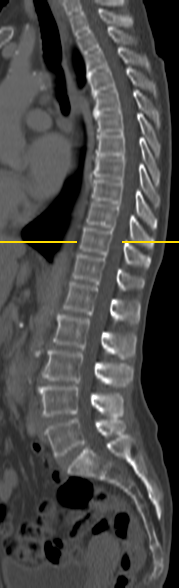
Sagittal CT along the spine; the yellow line, broken over the vertebra, marks the level of the next picture.
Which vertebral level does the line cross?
The line crosses the T11 vertebral body.
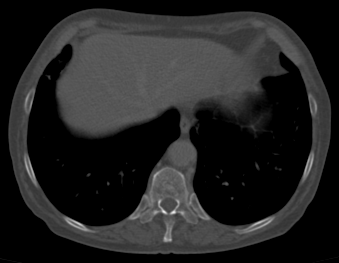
CT, axial slice, bone window.
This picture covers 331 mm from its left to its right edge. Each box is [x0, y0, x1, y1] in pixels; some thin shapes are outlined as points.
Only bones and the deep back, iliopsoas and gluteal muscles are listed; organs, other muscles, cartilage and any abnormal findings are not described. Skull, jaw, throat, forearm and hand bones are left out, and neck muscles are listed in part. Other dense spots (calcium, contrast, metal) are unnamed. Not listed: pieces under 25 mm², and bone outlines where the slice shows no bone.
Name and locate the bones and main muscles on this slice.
| Structure | Location |
|---|---|
| part of T10 | [164, 218, 175, 242] |
| T11 vertebra | [139, 167, 196, 223] |
| left 8th rib | [309, 93, 315, 115] |
| left 9th rib | [303, 150, 312, 180] |
| left 10th rib | [236, 216, 274, 232] |
| left 11th rib | [189, 194, 209, 220] |
| right 8th rib | [26, 87, 34, 112] |
| right 9th rib | [24, 153, 35, 184] |
| right 10th rib | [62, 216, 91, 231] |
| right 11th rib | [127, 195, 148, 219] |
| left deep back muscles | [173, 222, 225, 243] |
| right deep back muscles | [118, 221, 163, 241] |